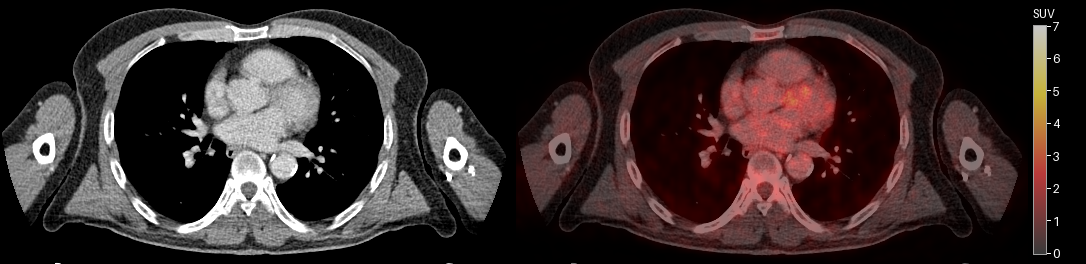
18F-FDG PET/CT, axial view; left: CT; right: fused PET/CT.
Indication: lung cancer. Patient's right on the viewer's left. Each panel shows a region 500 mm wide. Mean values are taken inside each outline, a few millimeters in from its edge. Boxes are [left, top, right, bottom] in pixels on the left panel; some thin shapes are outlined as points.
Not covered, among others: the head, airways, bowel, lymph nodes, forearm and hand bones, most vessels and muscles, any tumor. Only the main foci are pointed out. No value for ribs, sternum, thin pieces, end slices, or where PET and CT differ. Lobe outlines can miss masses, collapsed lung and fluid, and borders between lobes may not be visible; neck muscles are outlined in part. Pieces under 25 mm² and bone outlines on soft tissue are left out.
Chest.
[{"structure": "left lower lobe", "location": "[277, 141, 377, 220]", "uptake": "SUVmean about 0.6"}, {"structure": "right lower lobe", "location": "[124, 141, 231, 221] and [201, 139, 208, 147]", "uptake": "SUVmean about 0.7"}, {"structure": "right middle lobe", "location": "[115, 56, 216, 167]", "uptake": "SUVmean about 0.4"}, {"structure": "left upper lobe", "location": "[272, 38, 382, 152]", "uptake": "SUVmean about 0.5"}, {"structure": "right upper lobe", "location": "[146, 41, 233, 58]"}, {"structure": "myocardium", "location": "[271, 76, 319, 123]", "uptake": "SUVmean about 1.9"}, {"structure": "left atrium", "location": "[221, 105, 290, 147]", "uptake": "SUVmean about 1.7"}, {"structure": "right atrium", "location": "[203, 70, 223, 110]", "uptake": "SUVmean about 1.4"}, {"structure": "right ventricle", "location": "[244, 48, 296, 83]", "uptake": "SUVmean about 1.2"}, {"structure": "aorta", "location": "[226, 78, 267, 110] and [269, 153, 297, 180]", "uptake": "SUVmean about 1.6"}, {"structure": "left deep back muscles", "location": "[252, 207, 287, 240]", "uptake": "SUVmean about 0.6"}, {"structure": "right deep back muscles", "location": "[209, 207, 243, 238]", "uptake": "SUVmean about 0.7"}, {"structure": "left humerus", "location": "[443, 137, 467, 170]", "uptake": "SUVmean about 0.3"}, {"structure": "right humerus", "location": "[33, 133, 54, 163]", "uptake": "SUVmean about 0.4"}, {"structure": "sternum", "location": "[232, 26, 268, 39]"}, {"structure": "vertebrae (parts of two levels)", "location": "outline 260,161 265,170 262,176 263,194 267,196 273,210 262,198 252,200 257,194 258,185 246,180 239,185 240,194 245,198 235,198 224,214 224,208 235,192 232,168 240,174 257,174 260,172 and [241, 204, 254, 214]"}, {"structure": "right ribs", "location": "[129, 43, 159, 67] and [104, 113, 113, 146] and [112, 162, 125, 189] and outline 229,179 232,189 218,215 198,229 187,232 180,230 183,225 203,218 215,206 and [134, 201, 157, 223]"}, {"structure": "left ribs", "location": "[343, 44, 371, 72] and [383, 118, 391, 149] and [371, 162, 385, 192] and outline 268,177 278,200 302,225 303,230 291,227 277,214 265,189 and [328, 204, 360, 229]"}]